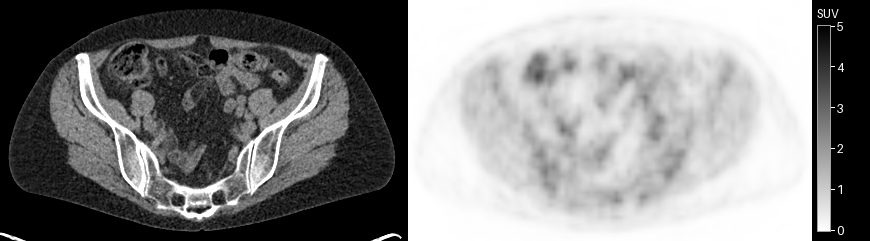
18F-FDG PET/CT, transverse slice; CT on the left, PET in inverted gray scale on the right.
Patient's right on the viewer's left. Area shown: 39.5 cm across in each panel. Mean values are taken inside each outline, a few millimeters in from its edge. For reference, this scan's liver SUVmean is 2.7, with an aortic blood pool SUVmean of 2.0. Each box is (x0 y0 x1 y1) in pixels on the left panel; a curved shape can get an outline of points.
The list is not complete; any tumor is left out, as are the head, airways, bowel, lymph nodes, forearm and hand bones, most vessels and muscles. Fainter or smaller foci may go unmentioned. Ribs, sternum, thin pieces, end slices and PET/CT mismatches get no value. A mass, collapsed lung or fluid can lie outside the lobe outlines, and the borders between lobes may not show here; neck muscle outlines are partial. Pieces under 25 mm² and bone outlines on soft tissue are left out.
Pelvic level.
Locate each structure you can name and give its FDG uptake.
| Structure | Location | Uptake |
|---|---|---|
| left iliac artery | (244 113 252 119) | - |
| right iliac artery | (145 114 151 118) | - |
| left iliac vein | (241 120 255 133) | - |
| right iliac vein | (144 119 155 130) | - |
| left gluteus maximus | outline 324,146 334,149 328,164 266,198 255,199 256,194 284,168 | mean SUV 0.7 |
| right gluteus maximus | outline 68,145 80,146 106,165 151,203 152,210 144,209 76,169 65,156 | mean SUV 0.8 |
| left gluteus medius | outline 335,77 341,80 346,91 343,128 337,135 304,148 281,164 282,145 293,129 314,119 329,105 | mean SUV 0.9 |
| right gluteus medius | (50 83 115 162) | mean SUV 0.9 |
| left gluteus minimus | outline 325,69 331,71 331,87 323,108 317,115 292,127 293,120 308,113 318,101 | - |
| right gluteus minimus | outline 71,68 77,71 78,93 81,99 101,122 82,115 76,107 71,98 68,79 | - |
| left iliopsoas muscle | outline 309,66 312,68 311,81 301,101 278,121 262,124 248,107 250,96 258,89 267,89 274,101 280,102 301,84 | mean SUV 1.0 |
| right iliopsoas muscle | (95 80 152 128) | mean SUV 1.1 |
| left iliac bone | outline 318,54 328,59 324,62 317,101 308,112 290,121 283,129 274,172 252,192 252,143 265,128 288,116 302,101 312,81 | mean SUV 1.6 |
| right iliac bone | outline 82,53 89,59 90,79 98,101 140,142 146,177 141,192 122,175 113,129 91,112 82,99 76,58 | mean SUV 1.6 |
| sacrum | outline 247,145 252,145 247,166 249,192 242,193 235,204 225,204 225,191 218,189 212,193 211,201 220,207 212,215 187,218 177,210 158,207 155,199 145,195 147,171 142,146 154,154 162,177 176,185 203,190 235,173 239,154 | mean SUV 1.4 |